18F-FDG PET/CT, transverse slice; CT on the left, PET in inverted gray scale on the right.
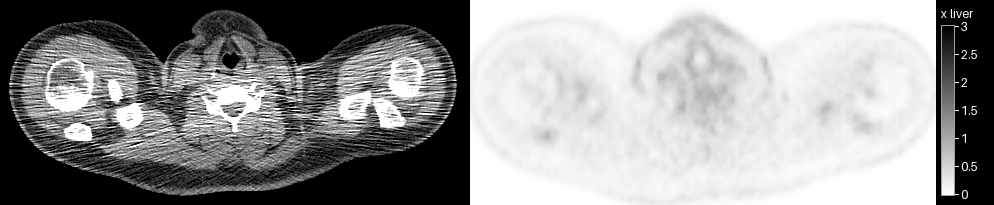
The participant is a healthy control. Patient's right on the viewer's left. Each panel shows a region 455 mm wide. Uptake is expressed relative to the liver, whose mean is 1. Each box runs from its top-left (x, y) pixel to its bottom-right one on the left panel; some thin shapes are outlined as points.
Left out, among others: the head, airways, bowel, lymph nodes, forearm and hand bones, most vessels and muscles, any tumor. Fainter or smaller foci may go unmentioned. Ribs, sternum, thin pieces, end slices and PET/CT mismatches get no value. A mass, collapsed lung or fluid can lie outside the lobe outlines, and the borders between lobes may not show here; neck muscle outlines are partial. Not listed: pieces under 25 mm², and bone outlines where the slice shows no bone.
The slice passes through the middle of the neck.
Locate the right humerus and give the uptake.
At (45, 58) to (93, 111); mean uptake 0.2 times the liver's.
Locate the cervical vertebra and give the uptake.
Outline (252, 84) (255, 84) (254, 89) (246, 93) (254, 97) (262, 90) (263, 95) (257, 109) (244, 113) (235, 122) (237, 130) (233, 130) (232, 122) (220, 113) (207, 110) (204, 99) (215, 102) (218, 98) (212, 91) (235, 85) (248, 90); mean uptake 0.7 times the liver's.
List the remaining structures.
Right scapula: (64, 122) to (91, 140) and (108, 80) to (122, 108); mean uptake 0.6 times the liver's
Left humerus: (388, 57) to (424, 99); mean uptake 0.2 times the liver's
Right clavicle: (111, 103) to (143, 128); mean uptake 0.4 times the liver's
Left clavicle: (338, 92) to (371, 118); mean uptake 0.5 times the liver's
Left scapula: (372, 92) to (403, 127); mean uptake 0.3 times the liver's